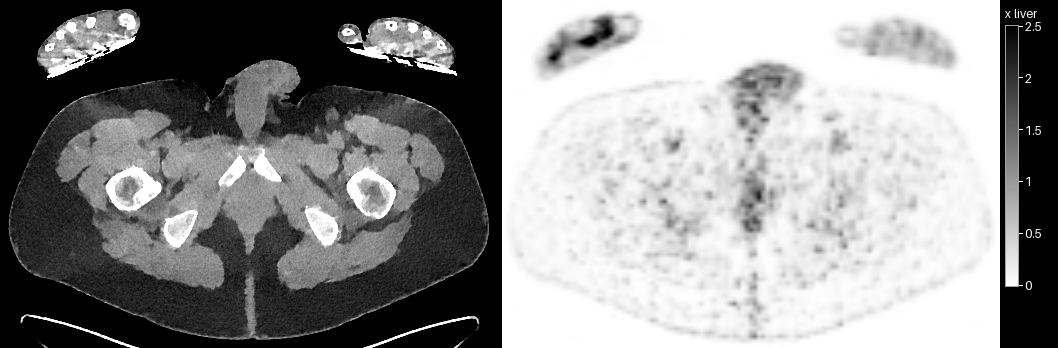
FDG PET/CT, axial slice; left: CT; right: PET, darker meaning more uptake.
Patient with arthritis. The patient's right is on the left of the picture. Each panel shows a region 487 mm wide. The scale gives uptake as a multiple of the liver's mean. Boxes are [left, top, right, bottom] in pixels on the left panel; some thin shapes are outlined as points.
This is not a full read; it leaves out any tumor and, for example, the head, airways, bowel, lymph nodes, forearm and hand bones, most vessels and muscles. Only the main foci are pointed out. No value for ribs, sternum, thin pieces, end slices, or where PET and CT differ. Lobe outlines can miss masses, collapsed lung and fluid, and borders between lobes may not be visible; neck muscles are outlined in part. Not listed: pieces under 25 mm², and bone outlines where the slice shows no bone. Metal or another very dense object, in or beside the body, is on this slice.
The slice passes through the pelvis.
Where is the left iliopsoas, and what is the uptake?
At [346, 150, 366, 169]; mean uptake 0.2 times the liver's.
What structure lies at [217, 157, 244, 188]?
Right pubic bone, mean uptake 0.4 times the liver's.
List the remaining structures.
Right femur: [107, 164, 160, 211]; mean uptake 0.3 times the liver's
Left ischium: [305, 209, 338, 245]; mean uptake 0.5 times the liver's
Left femur: [345, 166, 396, 217]; mean uptake 0.2 times the liver's
Left gluteus maximus: [281, 224, 405, 287]; mean uptake 0.2 times the liver's
Right ischium: [164, 210, 196, 246]; mean uptake 0.6 times the liver's
Right iliopsoas: [144, 155, 154, 167]
Left pubic bone: [253, 152, 282, 186]; mean uptake 0.5 times the liver's
Right gluteus maximus: [99, 219, 222, 284]; mean uptake 0.2 times the liver's
Focal uptake in or next to an arm or hand, at [77, 20, 109, 45]: peak over 2.5 x liver, where the scale ends.